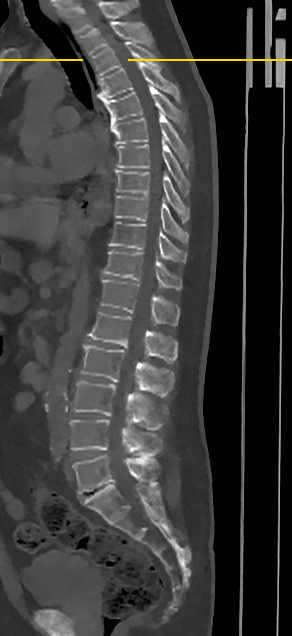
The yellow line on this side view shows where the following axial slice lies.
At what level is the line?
The slice is at T3.
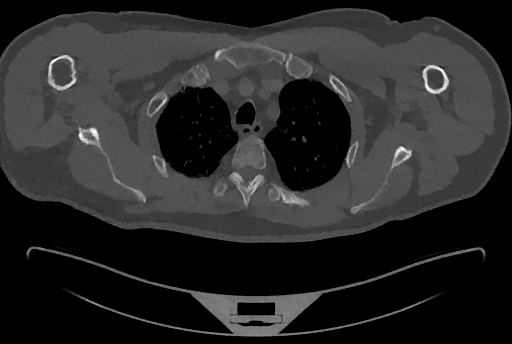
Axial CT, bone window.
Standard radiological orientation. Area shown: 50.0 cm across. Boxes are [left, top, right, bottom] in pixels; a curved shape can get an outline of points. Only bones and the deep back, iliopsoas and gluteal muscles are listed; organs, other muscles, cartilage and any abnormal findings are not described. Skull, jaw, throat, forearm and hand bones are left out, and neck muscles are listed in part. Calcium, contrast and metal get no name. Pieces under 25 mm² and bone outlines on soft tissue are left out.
The T3 vertebra is at [232, 139, 266, 169] and [239, 187, 252, 206]. Part of T4: [213, 184, 229, 197] and [265, 188, 278, 201] and [247, 175, 263, 187] and [232, 173, 243, 184]. Left 1st rib: [282, 53, 312, 78]. The left 2nd rib is at [329, 73, 348, 98]. Left 3rd rib at [348, 140, 357, 165]. The left 4th rib is at [275, 186, 310, 206]. Right 1st rib: [183, 64, 209, 85]. Right 2nd rib at [147, 91, 166, 115]. The right 3rd rib is at [152, 154, 165, 176]. The sternum is at [222, 42, 281, 67]. The left humerus is at [424, 64, 449, 92]. The right humerus is at [47, 55, 76, 89]. The left scapula is at outline 399,147 409,150 409,160 390,173 386,184 374,201 358,212 353,212 351,210 355,205 366,204 378,194 390,172 394,153. The right scapula is at outline 89,128 97,132 100,146 117,180 140,191 145,201 138,200 129,190 115,183 109,165 100,152 81,144 80,130. Left deep back muscles at [252, 191, 280, 213]. The right deep back muscles are at [214, 188, 240, 209].